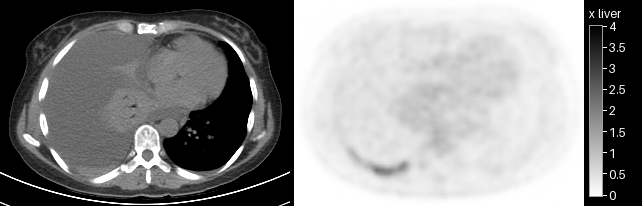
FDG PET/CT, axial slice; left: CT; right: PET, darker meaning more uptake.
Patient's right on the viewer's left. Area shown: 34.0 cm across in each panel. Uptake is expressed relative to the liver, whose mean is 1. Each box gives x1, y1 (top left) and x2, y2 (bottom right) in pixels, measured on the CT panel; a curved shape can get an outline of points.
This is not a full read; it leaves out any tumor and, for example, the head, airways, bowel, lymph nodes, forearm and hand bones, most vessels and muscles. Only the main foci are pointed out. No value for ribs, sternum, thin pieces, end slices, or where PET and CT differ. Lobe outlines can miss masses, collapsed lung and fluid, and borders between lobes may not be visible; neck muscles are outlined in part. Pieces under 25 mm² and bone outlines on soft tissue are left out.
Thoracic level.
On this slice:
- Left lower lobe: x1=163 y1=98 x2=250 y2=171; mean uptake 0.4 times the liver's
- Left upper lobe: x1=218 y1=43 x2=252 y2=101; mean uptake 0.3 times the liver's
- Myocardium: outline 207,51 214,51 224,59 227,78 216,98 206,104 199,104 200,100 217,88 222,76 220,62 210,57 180,75 178,70 188,60
- Left atrium: x1=156 y1=82 x2=197 y2=107; mean uptake 0.7 times the liver's
- Right atrium: x1=143 y1=56 x2=175 y2=87; mean uptake 0.8 times the liver's
- Left ventricle: x1=180 y1=58 x2=221 y2=100; mean uptake 0.7 times the liver's
- Right ventricle: x1=157 y1=36 x2=213 y2=71; mean uptake 0.7 times the liver's
- Aorta: x1=158 y1=118 x2=177 y2=138; mean uptake 0.7 times the liver's
- Left deep back muscles: x1=152 y1=168 x2=182 y2=186; mean uptake 0.3 times the liver's
- Right deep back muscles: x1=116 y1=168 x2=144 y2=186; mean uptake 0.4 times the liver's
- Right scapula: x1=24 y1=135 x2=38 y2=145
- Sternum: x1=137 y1=23 x2=157 y2=33
- Vertebrae (parts of two levels): x1=125 y1=126 x2=169 y2=172 and x1=147 y1=171 x2=149 y2=181; mean uptake 1.0 times the liver's
- Right ribs: x1=53 y1=43 x2=72 y2=65 and x1=39 y1=79 x2=47 y2=100 and x1=40 y1=115 x2=47 y2=135 and x1=51 y1=150 x2=68 y2=172 and outline 133,150 134,155 126,164 123,171 105,181 94,181 98,177 119,167 127,160
- Left ribs: x1=227 y1=40 x2=244 y2=62 and x1=250 y1=79 x2=256 y2=99 and x1=247 y1=112 x2=253 y2=131 and x1=219 y1=147 x2=242 y2=172 and x1=175 y1=168 x2=198 y2=178
Focal uptake in the chest, right of the midline, next to a right rib, at x1=77 y1=162 x2=112 y2=175: peak uptake 2.2 times the liver's mean.